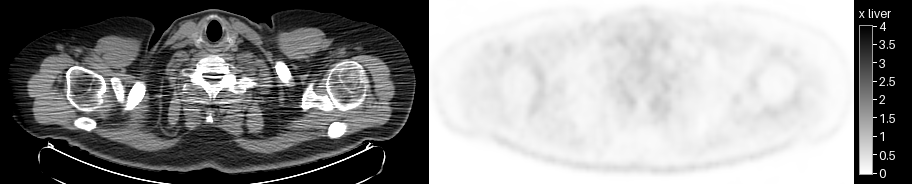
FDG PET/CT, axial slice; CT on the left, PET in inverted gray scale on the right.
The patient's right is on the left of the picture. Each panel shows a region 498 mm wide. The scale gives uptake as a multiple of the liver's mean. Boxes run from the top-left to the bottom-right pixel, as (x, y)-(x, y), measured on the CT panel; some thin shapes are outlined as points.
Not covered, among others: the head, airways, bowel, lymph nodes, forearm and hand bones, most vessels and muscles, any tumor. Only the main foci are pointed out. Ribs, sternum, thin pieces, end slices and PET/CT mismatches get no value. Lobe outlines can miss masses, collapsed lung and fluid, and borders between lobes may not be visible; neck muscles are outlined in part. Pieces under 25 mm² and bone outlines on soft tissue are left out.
Lower neck and top of the chest.
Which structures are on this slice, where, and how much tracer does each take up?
Structures:
- Left lobe of the thyroid: (229, 35)-(235, 46)
- Right lobe of the thyroid: (192, 33)-(199, 46)
- Left paraspinal muscles: (218, 92)-(243, 126)
- Right paraspinal muscles: (183, 87)-(205, 121)
- Left clavicle: (276, 64)-(290, 83)
- Right clavicle: (123, 83)-(143, 110)
- Left humerus: (326, 61)-(366, 110)
- Right humerus: (66, 66)-(105, 111)
- Left scapula: (302, 84)-(334, 110) and (329, 122)-(347, 136)
- Right scapula: (75, 116)-(95, 129) and (112, 78)-(125, 105)
- Vertebrae (parts of two levels): (181, 57)-(241, 97) and (224, 76)-(245, 93) and (207, 116)-(211, 121)
- Left rib: (239, 77)-(256, 86)